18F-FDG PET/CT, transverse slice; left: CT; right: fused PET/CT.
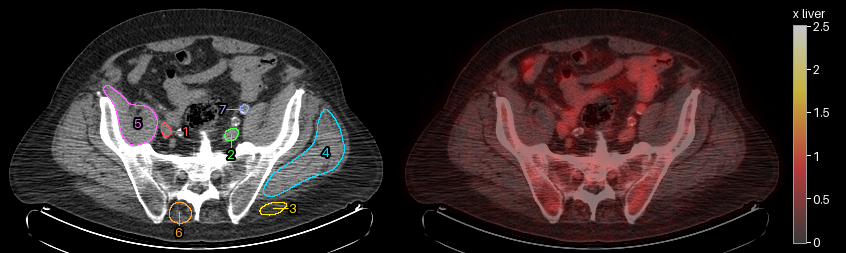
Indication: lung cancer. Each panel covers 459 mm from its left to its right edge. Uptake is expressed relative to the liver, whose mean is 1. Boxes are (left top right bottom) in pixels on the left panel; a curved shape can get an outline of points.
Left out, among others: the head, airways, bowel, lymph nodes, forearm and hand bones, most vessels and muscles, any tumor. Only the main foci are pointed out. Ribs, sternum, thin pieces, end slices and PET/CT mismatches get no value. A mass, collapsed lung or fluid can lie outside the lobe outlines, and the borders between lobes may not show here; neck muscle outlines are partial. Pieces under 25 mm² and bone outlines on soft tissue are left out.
Pelvis.
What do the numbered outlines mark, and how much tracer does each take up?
1: right iliac vein
2: left iliac vein
3: left gluteus maximus
4: left gluteus medius, mean uptake 0.2 times the liver's
5: right iliopsoas, mean uptake 0.3 times the liver's
6: right deep back muscles, mean uptake 0.3 times the liver's
7: left iliac artery
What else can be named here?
Right iliac artery: (166 113 177 124)
Left deep back muscles: (202 202 224 223); mean uptake 0.2 times the liver's
Right gluteus maximus: outline 78,184 95,186 128,200 139,209 140,217 133,218 89,198 78,190; mean uptake 0.2 times the liver's
Right gluteus medius: (53 105 130 193); mean uptake 0.2 times the liver's
Left gluteus minimus: (283 96 318 158); mean uptake 0.2 times the liver's
Right gluteus minimus: (83 99 115 159); mean uptake 0.3 times the liver's
Left iliopsoas: (243 84 295 146); mean uptake 0.2 times the liver's
Left ilium: outline 299,89 303,93 297,119 297,137 273,163 252,203 235,223 228,211 229,198 234,188 246,177 253,163 253,154 248,144 265,147 276,140 282,130 288,105; mean uptake 0.5 times the liver's
Right ilium: outline 100,96 111,101 121,138 132,147 147,145 147,172 165,196 165,213 159,222 154,222 146,213 123,161 101,136; mean uptake 0.5 times the liver's
Sacrum: (147 139 252 216); mean uptake 0.5 times the liver's